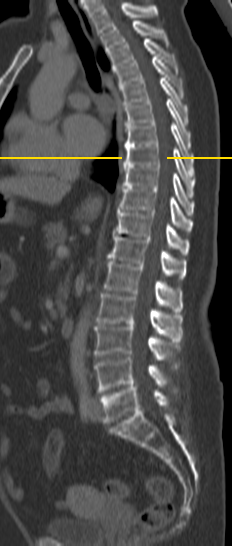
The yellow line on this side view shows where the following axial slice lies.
The line crosses the T8 vertebral body.
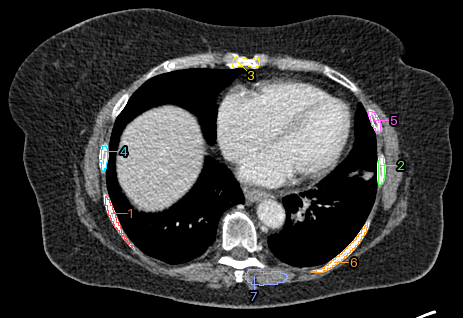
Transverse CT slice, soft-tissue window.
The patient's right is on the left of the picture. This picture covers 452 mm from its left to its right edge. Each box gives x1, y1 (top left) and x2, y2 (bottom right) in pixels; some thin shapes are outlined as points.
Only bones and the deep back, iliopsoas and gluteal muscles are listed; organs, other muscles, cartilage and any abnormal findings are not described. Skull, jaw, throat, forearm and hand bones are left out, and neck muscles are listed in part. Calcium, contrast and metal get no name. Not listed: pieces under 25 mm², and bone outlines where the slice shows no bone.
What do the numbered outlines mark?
1: right 8th rib
2: left 7th rib
3: sternum
4: right 7th rib
5: left 6th rib
6: left 8th rib
7: left deep back muscles
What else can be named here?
Part of T7: x1=234 y1=271 x2=243 y2=278
T8 vertebra: x1=224 y1=212 x2=255 y2=252 and x1=219 y1=257 x2=264 y2=268
Left 5th rib: x1=325 y1=69 x2=357 y2=90
Right 5th rib: x1=148 y1=62 x2=173 y2=76
Right 6th rib: x1=111 y1=96 x2=127 y2=118
Right deep back muscles: x1=193 y1=266 x2=233 y2=284